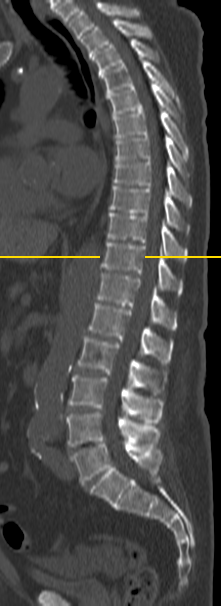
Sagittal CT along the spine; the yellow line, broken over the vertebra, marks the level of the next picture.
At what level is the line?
The line crosses the T11 vertebral body.
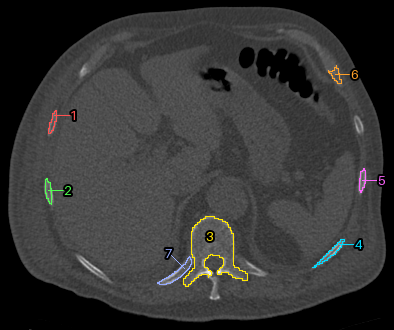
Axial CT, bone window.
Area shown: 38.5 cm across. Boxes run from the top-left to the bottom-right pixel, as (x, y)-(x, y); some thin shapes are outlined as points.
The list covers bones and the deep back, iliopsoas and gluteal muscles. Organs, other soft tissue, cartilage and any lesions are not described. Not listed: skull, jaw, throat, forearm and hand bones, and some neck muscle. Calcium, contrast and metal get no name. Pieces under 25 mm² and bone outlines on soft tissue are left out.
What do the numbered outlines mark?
1: right 8th rib
2: right 9th rib
3: T11 vertebra
4: left 10th rib
5: left 9th rib
6: left 7th rib
7: right 11th rib
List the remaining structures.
Part of T10: (209, 278)-(219, 300)
Left 8th rib: (354, 114)-(362, 132)
Left 11th rib: (236, 256)-(267, 275)
Right 10th rib: (75, 253)-(110, 281)
Left deep back muscles: (220, 279)-(284, 300)
Right deep back muscles: (154, 279)-(208, 300)